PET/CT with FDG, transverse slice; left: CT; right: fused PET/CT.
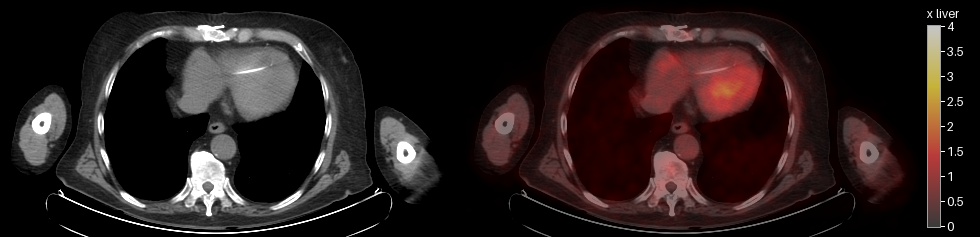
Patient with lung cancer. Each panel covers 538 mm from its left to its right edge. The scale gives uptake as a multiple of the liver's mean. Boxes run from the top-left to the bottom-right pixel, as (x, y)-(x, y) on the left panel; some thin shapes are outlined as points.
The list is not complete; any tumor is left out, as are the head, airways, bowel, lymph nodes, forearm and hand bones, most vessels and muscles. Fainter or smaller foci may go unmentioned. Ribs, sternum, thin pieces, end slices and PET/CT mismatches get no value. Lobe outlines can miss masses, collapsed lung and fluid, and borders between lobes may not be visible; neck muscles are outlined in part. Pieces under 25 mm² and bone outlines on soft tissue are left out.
The slice passes through the chest.
The left lower lobe is at (235, 114)-(325, 201), mean uptake 0.3 times the liver's. Right lower lobe, (104, 87)-(207, 200), mean uptake 0.4 times the liver's. The right middle lobe is at (105, 38)-(167, 114), mean uptake 0.3 times the liver's. Left upper lobe (286, 63)-(325, 122): mean uptake 0.2 times the liver's. Myocardium (232, 59)-(296, 118): mean uptake 0.9 times the liver's. Right atrium (183, 57)-(217, 97): mean uptake 0.8 times the liver's. The left ventricle is at (246, 67)-(288, 105), mean uptake 1.6 times the liver's. Right ventricle, (208, 49)-(279, 88), mean uptake 0.8 times the liver's. The aorta is at (210, 134)-(236, 159), mean uptake 0.7 times the liver's. Inferior vena cava: (178, 93)-(208, 113). The left deep back muscles are at (212, 203)-(251, 216), mean uptake 0.3 times the liver's. The right deep back muscles are at (169, 203)-(204, 214). The left humerus is at (397, 141)-(414, 163), mean uptake 0.3 times the liver's. The right humerus is at (33, 112)-(51, 133), mean uptake 0.2 times the liver's. The sternum is at (206, 30)-(230, 41). The vertebrae (parts of two levels) are at (185, 152)-(230, 206) and (203, 197)-(214, 215), mean uptake 0.7 times the liver's. The right ribs are at (105, 73)-(114, 96) and (98, 115)-(103, 133) and (101, 149)-(108, 169) and (175, 179)-(191, 199) and (121, 192)-(144, 207). Left ribs at (295, 44)-(311, 63) and (321, 79)-(327, 100) and (325, 115)-(330, 136) and (314, 152)-(323, 172) and (224, 179)-(241, 201) and (271, 191)-(301, 209).